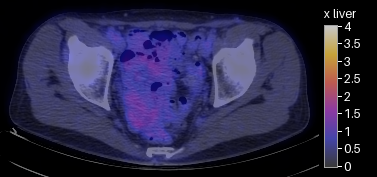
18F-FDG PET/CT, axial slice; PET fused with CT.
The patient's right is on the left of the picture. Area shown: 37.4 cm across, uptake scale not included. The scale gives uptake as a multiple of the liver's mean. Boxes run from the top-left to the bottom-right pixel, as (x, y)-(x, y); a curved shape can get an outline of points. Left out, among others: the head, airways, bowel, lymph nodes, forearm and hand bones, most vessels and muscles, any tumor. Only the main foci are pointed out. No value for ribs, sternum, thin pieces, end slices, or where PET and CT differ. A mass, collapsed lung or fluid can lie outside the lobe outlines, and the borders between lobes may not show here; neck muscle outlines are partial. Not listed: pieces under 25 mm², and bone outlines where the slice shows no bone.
Pelvis.
The left external iliac artery is at (207, 34)-(215, 42). The right external iliac or femoral artery is at (107, 31)-(113, 39). Left external iliac or femoral vein: (199, 41)-(210, 57). Right external iliac or femoral vein: (112, 37)-(124, 52). Left gluteus maximus outline (292, 94) (294, 95) (286, 118) (280, 124) (233, 137) (203, 150) (191, 148) (191, 143) (201, 132) (232, 114): mean uptake 0.3 times the liver's. Right gluteus maximus, outline (32, 91) (75, 105) (105, 121) (134, 147) (135, 152) (126, 152) (74, 129) (41, 120) (32, 108), mean uptake 0.3 times the liver's. The left gluteus medius is at (261, 38)-(296, 100), mean uptake 0.3 times the liver's. Right gluteus medius, (23, 35)-(52, 94), mean uptake 0.3 times the liver's. The left gluteus minimus is at outline (266, 38) (272, 40) (272, 67) (260, 88) (245, 97) (263, 56) (263, 43), mean uptake 0.3 times the liver's. The right gluteus minimus is at outline (53, 32) (58, 34) (58, 54) (74, 92) (58, 80) (49, 64) (47, 46), mean uptake 0.4 times the liver's. Left iliopsoas (214, 24)-(257, 48): mean uptake 0.3 times the liver's. The right iliopsoas is at (67, 21)-(108, 47), mean uptake 0.4 times the liver's. Left ilium and acetabulum, (213, 39)-(255, 107), mean uptake 0.3 times the liver's. The right ilium and acetabulum are at (68, 36)-(112, 109), mean uptake 0.4 times the liver's. Coccyx or lowest sacrum at (147, 148)-(182, 157).